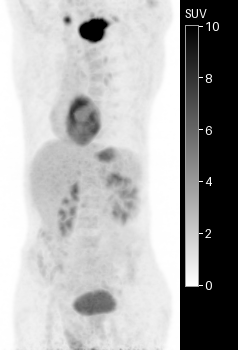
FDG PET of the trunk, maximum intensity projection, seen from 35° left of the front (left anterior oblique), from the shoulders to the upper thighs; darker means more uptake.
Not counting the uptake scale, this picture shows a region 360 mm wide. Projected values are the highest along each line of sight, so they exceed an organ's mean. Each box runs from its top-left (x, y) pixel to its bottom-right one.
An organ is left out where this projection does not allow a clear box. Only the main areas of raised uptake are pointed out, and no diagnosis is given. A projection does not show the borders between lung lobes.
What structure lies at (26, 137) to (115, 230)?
Liver, around SUV 2.3 as projected.
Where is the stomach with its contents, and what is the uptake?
At (84, 146) to (125, 180); SUV up to 6.1 here.
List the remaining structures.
Left kidney: (99, 169) to (141, 227); SUV up to 6.0 here
Right kidney: (53, 173) to (83, 242); SUV up to 6.4 here
Spleen: (104, 148) to (143, 186); around SUV 2.1 as projected
Heart: (48, 85) to (102, 148); SUV up to 8.3 here
Bladder: (72, 289) to (116, 320); SUV up to 6.3 here
Increased uptake in the chest, left of the midline covers (76, 16) to (112, 44) (peak above the display maximum of SUV 10). A focus of increased uptake lies over the right lobe of the thyroid, at (61, 14) to (73, 26); SUV up to 8.5 here. There is a focus of increased uptake in the lower neck or upper chest, left of the midline (SUV up to 3.9 here), at (89, 11) to (95, 17).